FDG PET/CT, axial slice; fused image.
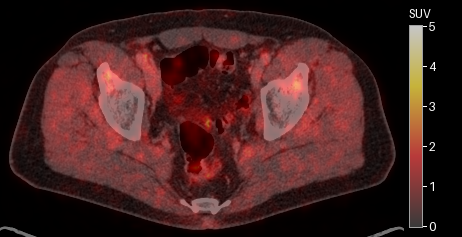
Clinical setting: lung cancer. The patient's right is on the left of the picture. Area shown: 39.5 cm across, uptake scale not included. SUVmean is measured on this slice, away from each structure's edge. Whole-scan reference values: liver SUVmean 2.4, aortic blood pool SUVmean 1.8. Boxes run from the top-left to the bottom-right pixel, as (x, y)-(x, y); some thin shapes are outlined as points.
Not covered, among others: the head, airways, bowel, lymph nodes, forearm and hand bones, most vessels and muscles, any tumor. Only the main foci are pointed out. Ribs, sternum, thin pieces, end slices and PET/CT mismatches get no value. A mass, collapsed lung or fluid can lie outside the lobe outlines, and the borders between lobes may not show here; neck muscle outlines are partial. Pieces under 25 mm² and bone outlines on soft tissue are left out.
Pelvis.
Left external iliac artery: (260, 52)-(270, 64). Right external iliac artery at (136, 52)-(145, 65). Left external iliac vein at (251, 62)-(262, 87). Right external iliac vein (143, 63)-(161, 97): SUVmean 1.4, below the liver. Left gluteus maximus (240, 134)-(361, 205): SUVmean 0.8. Right gluteus maximus, outline (46, 129) (69, 142) (118, 154) (144, 166) (153, 172) (178, 207) (165, 210) (119, 188) (55, 168) (48, 159), SUVmean 0.8. The left gluteus medius is at (294, 68)-(359, 144), SUVmean 1.1. Right gluteus medius, (43, 69)-(88, 142), SUVmean 1.1. Left gluteus minimus outline (319, 66) (325, 69) (327, 101) (312, 124) (294, 134) (313, 97): SUVmean 1.3. Right gluteus minimus, (74, 66)-(111, 131), SUVmean 1.4. Left iliopsoas, (266, 40)-(318, 77), SUVmean 1.0. Right iliopsoas, (91, 45)-(141, 84), SUVmean 0.9. Left ilium and acetabulum, (260, 63)-(308, 139), SUVmean 0.9. The right ilium is at (97, 63)-(144, 139), SUVmean 0.8. Sacrum (182, 199)-(228, 213): SUVmean 0.5.